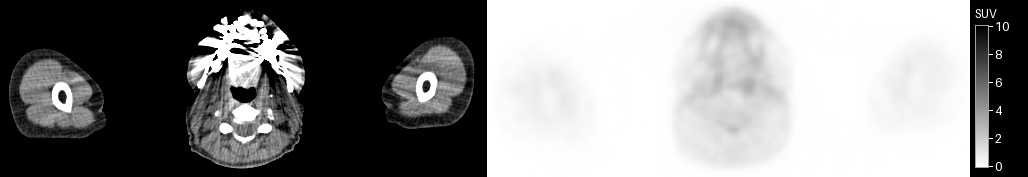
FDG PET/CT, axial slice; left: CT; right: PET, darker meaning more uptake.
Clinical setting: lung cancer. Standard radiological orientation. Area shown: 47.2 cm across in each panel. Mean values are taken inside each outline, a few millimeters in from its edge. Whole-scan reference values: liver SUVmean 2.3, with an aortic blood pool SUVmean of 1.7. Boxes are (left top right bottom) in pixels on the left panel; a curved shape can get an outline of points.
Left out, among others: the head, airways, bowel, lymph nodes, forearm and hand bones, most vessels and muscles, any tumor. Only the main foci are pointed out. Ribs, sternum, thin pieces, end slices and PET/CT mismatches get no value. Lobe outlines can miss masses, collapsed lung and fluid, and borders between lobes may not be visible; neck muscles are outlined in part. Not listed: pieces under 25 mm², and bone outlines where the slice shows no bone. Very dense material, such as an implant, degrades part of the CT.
Level of the upper cervical spine.
Left humerus, (416 71 436 102), SUVmean about 0.4. The right humerus is at (52 81 71 112), SUVmean about 0.4. Cervical vertebrae (parts of two levels): (232 105 257 120) and (267 108 273 118) and (220 124 231 132) and (258 125 271 132) and (235 134 253 141).